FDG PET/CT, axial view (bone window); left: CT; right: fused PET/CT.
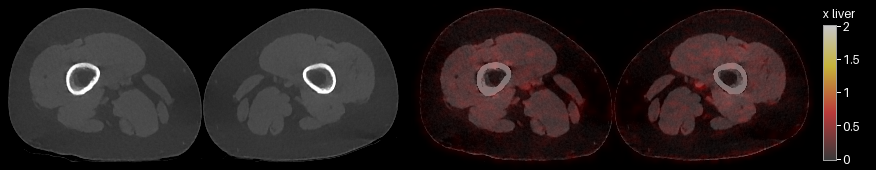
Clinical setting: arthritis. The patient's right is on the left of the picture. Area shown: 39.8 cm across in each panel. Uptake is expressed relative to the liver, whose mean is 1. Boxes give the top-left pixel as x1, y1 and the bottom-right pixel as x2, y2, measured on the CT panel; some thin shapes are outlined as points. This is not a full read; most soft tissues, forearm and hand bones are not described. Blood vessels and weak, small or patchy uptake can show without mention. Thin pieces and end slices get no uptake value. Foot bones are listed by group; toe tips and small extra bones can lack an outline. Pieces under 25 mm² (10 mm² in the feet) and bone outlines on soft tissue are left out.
The slice passes through the thighs.
| Structure | Location | Uptake |
|---|---|---|
| left femur | x1=302 y1=61 x2=336 y2=94 | about 0.1 x liver |
| right femur | x1=65 y1=61 x2=100 y2=94 | about 0.1 x liver |